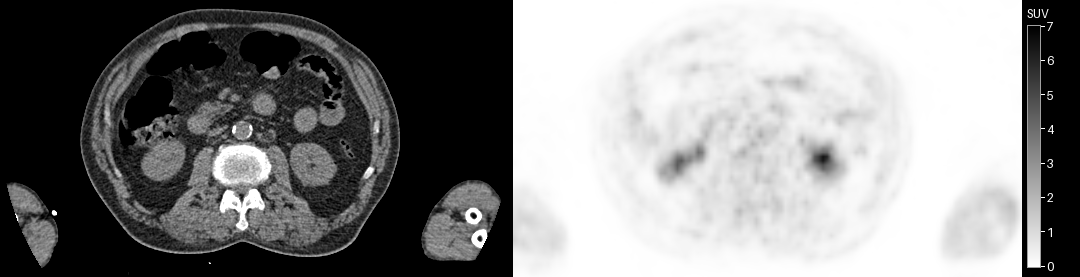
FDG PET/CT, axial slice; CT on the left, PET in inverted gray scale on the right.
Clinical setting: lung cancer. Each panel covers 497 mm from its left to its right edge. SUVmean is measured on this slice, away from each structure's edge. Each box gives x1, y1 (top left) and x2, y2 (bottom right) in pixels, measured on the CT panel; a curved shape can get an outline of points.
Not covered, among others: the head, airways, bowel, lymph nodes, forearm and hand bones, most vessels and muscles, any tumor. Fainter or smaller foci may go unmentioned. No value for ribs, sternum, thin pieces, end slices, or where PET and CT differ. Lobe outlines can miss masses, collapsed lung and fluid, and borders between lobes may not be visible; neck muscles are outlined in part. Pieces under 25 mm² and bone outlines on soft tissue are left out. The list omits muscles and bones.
Abdominal level.
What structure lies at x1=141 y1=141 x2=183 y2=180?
Right kidney, mean SUV 2.5.
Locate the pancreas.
At x1=201 y1=102 x2=230 y2=115.
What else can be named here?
Left kidney: x1=291 y1=144 x2=336 y2=184; mean SUV 2.6
IVC: x1=209 y1=128 x2=222 y2=135
Aorta: x1=232 y1=121 x2=251 y2=138; mean SUV 1.3
On PET there is increased uptake at x1=301 y1=152 x2=317 y2=169, in or next to the left kidney (SUV up to 6.4 here). On PET there is increased uptake at x1=163 y1=158 x2=170 y2=169, in or next to the right kidney (SUV up to 4.5 here).